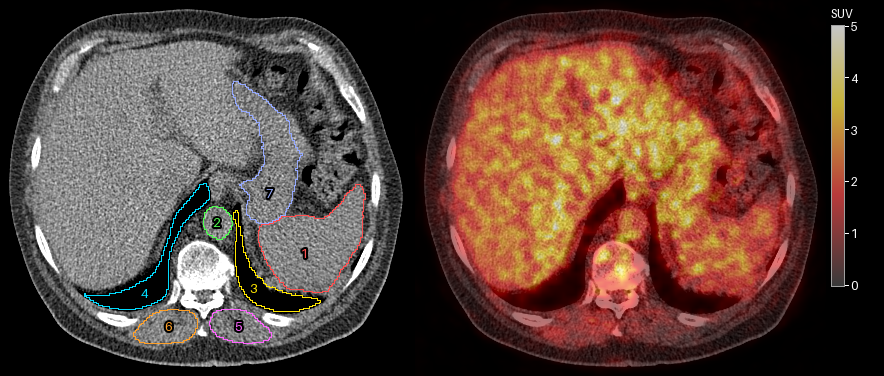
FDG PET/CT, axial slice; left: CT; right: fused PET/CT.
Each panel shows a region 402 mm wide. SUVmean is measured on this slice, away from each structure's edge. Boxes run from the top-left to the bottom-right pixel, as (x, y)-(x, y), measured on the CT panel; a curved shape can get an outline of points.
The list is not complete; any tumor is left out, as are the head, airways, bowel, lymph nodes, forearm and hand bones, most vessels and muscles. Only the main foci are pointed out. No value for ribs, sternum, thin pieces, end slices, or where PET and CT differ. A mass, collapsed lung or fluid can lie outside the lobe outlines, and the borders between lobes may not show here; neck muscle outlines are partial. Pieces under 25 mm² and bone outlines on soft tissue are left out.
Lower chest and upper abdomen.
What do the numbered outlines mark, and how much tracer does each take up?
1: spleen, SUVmean about 2.2
2: aorta, SUVmean about 2.4
3: left lower lobe, SUVmean about 0.6
4: right lower lobe, SUVmean about 0.6
5: left deep back muscles, SUVmean about 0.9
6: right deep back muscles, SUVmean about 1.3
7: stomach, SUVmean about 3.0; within 1 cm of its outline or inside it: peak SUV 4.9 in this picture
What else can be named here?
Liver: (38, 41)-(258, 289) and (290, 124)-(306, 152); SUVmean about 2.7
Inferior vena cava: (164, 173)-(192, 194); SUVmean about 2.9
Vertebrae (parts of three levels): (178, 241)-(232, 300) and (193, 281)-(222, 288) and (212, 290)-(222, 297) and (181, 300)-(222, 317) and (199, 329)-(205, 334); SUVmean about 2.4
Right ribs: (32, 136)-(40, 166) and (35, 226)-(55, 268) and (171, 284)-(180, 301) and (96, 312)-(135, 325)
Left ribs: (343, 87)-(363, 119) and (372, 172)-(379, 203) and (347, 240)-(372, 285) and (262, 313)-(294, 325)